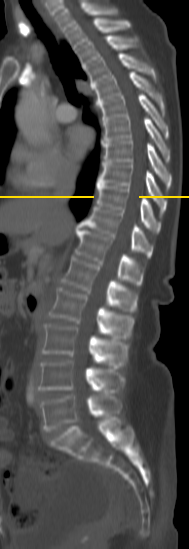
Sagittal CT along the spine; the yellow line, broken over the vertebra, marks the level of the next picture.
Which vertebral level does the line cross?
The line crosses the T10 vertebral body.
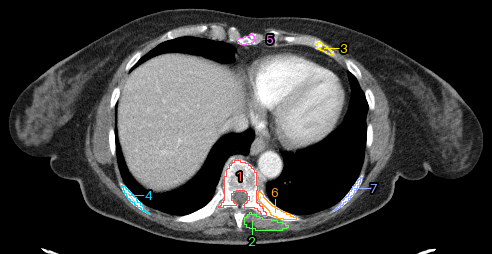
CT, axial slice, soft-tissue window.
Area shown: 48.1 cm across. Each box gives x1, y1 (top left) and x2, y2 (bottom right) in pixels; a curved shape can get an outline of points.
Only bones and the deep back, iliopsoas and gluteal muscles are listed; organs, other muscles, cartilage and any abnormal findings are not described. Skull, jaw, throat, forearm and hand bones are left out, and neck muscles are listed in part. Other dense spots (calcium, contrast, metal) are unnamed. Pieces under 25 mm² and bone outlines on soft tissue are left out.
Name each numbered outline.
1: T10 vertebra
2: left deep back muscles
3: left 5th rib
4: right 9th rib
5: sternum
6: left 10th rib
7: left 9th rib
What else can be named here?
Part of T9: x1=235 y1=214 x2=243 y2=225
Left 6th rib: x1=348 y1=63 x2=360 y2=78
Left 7th rib: x1=366 y1=91 x2=373 y2=108
Left 8th rib: x1=366 y1=125 x2=371 y2=145
Right 5th rib: x1=164 y1=32 x2=171 y2=39
Right 6th rib: x1=126 y1=54 x2=139 y2=70
Right 7th rib: x1=110 y1=89 x2=119 y2=107
Right 8th rib: x1=110 y1=131 x2=114 y2=154
Right 10th rib: outline 221,189 222,197 211,213 191,221 180,219 190,216 210,204
Right deep back muscles: x1=200 y1=212 x2=233 y2=228